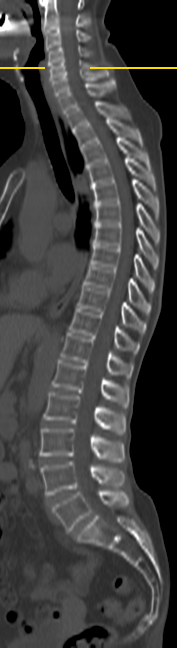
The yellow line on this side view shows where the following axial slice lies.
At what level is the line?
Level: C5.
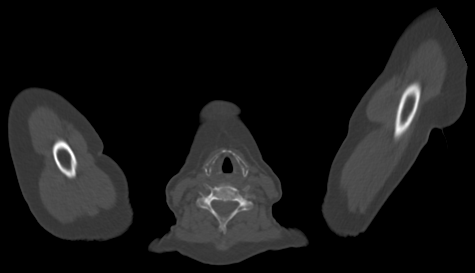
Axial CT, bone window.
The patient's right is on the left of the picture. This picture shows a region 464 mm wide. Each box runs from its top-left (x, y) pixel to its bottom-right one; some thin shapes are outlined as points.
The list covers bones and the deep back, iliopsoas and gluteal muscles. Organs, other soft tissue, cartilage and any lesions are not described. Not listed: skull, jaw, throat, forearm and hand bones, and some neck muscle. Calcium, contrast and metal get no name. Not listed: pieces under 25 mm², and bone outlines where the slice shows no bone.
[{"structure": "C5 vertebra", "location": "outline (204, 183) (212, 188) (228, 185) (237, 190) (249, 187) (248, 193) (254, 196) (247, 199) (252, 203) (251, 209) (236, 212) (226, 222) (225, 233) (220, 230) (218, 219) (208, 209) (196, 204) (196, 199) (201, 196) (198, 191) (207, 196) (210, 193)"}, {"structure": "left humerus", "location": "(394, 81) to (420, 141)"}, {"structure": "right humerus", "location": "(52, 137) to (77, 179)"}]